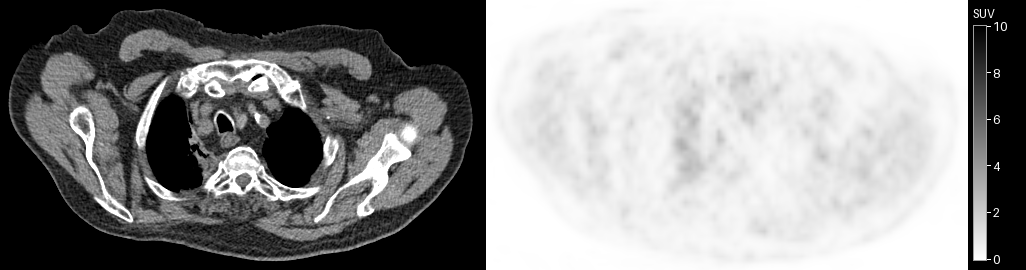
PET/CT with FDG, axial slice; left: CT; right: PET, darker meaning more uptake.
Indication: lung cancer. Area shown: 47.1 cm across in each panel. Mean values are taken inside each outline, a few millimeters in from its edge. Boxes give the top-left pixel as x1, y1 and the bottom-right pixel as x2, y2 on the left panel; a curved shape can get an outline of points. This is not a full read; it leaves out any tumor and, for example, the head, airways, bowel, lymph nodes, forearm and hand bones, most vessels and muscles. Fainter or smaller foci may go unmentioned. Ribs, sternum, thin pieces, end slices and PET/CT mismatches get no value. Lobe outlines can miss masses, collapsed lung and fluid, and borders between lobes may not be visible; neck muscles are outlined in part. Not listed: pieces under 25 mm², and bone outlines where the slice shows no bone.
The slice passes through the thoracic inlet.
Left upper lobe x1=263 y1=110 x2=321 y2=186: SUVmean 0.5. Right upper lobe x1=148 y1=98 x2=205 y2=191: SUVmean 0.7. Left deep back muscles, x1=246 y1=193 x2=276 y2=217, SUVmean 0.6. Right deep back muscles, x1=201 y1=195 x2=237 y2=218, SUVmean 0.6. Left clavicle: x1=248 y1=77 x2=268 y2=91. Right clavicle x1=205 y1=80 x2=224 y2=96: SUVmean 1.4. Left humerus: x1=400 y1=127 x2=415 y2=143. Left scapula outline 390,133 404,141 410,154 388,167 385,186 369,200 372,211 361,216 356,213 357,206 371,190 371,184 363,181 341,189 327,213 316,220 330,198 364,170: SUVmean 1.4. Right scapula, outline 79,107 87,109 94,127 91,160 106,191 130,214 130,221 110,212 95,198 103,197 99,178 87,160 85,142 70,124 71,114, SUVmean 0.6. The sternum is at x1=203 y1=59 x2=269 y2=81. The vertebrae (parts of two levels) are at x1=225 y1=147 x2=259 y2=167 and x1=212 y1=172 x2=242 y2=197 and x1=246 y1=172 x2=276 y2=200, SUVmean 0.8. Right ribs: x1=177 y1=75 x2=194 y2=97 and outline 163,84 151,111 145,141 142,147 138,147 138,125 155,90 and x1=206 y1=166 x2=224 y2=188 and x1=146 y1=178 x2=182 y2=200. Left ribs: x1=277 y1=75 x2=305 y2=110 and x1=323 y1=139 x2=337 y2=164 and outline 261,167 268,176 286,187 317,189 305,197 283,200 260,176.